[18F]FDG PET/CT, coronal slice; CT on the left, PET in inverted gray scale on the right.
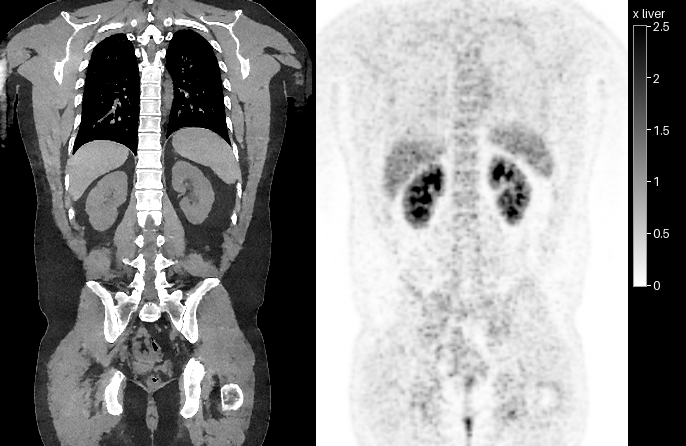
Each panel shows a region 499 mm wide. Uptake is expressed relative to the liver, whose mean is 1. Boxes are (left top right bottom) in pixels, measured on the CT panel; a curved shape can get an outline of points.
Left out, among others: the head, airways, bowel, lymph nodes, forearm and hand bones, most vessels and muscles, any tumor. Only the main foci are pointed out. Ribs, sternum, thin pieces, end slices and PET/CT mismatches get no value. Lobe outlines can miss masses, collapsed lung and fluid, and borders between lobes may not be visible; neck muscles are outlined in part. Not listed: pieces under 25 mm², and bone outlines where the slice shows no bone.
The plane lies in the back part of the trunk.
The left kidney is at (171 160 213 223), mean uptake 1.8 times the liver's. Right kidney (85 170 126 230): mean uptake 2.0 times the liver's. The liver is at (69 139 128 199), mean uptake on this slice 1.0 times the whole liver's mean. Left lower lobe (166 34 229 141): mean uptake 0.3 times the liver's. Right lower lobe, (73 59 139 153), mean uptake 0.4 times the liver's. Left upper lobe at outline 187,26 206,37 212,46 218,64 209,55 196,48 184,36 174,33 180,27. The right upper lobe is at (84 32 134 83), mean uptake 0.3 times the liver's. The spleen is at (171 126 237 183), mean uptake 0.8 times the liver's. Aorta at (163 71 173 115). Left deep back muscles (153 0 171 28): mean uptake 0.3 times the liver's. Right deep back muscles, (127 5 147 30), mean uptake 0.4 times the liver's. Left gluteus maximus, (204 415 245 445) and (236 350 250 384), mean uptake 0.3 times the liver's. Right gluteus maximus, (49 332 99 445), mean uptake 0.3 times the liver's. Left gluteus medius (197 287 243 381): mean uptake 0.3 times the liver's. Right gluteus medius, (77 287 103 350), mean uptake 0.2 times the liver's. The left psoas is at (163 194 181 236), mean uptake 0.2 times the liver's. The right psoas is at (116 194 135 254), mean uptake 0.3 times the liver's. Left hip bone, (180 356 205 418), mean uptake 0.5 times the liver's. Left ilium outline 208,277 218,277 219,283 207,291 196,306 197,339 193,344 182,333 186,300 194,294: mean uptake 0.5 times the liver's. Right ilium, outline 89,280 96,281 111,296 111,308 118,326 118,335 112,341 105,339 104,305 99,296 85,283 85,281, mean uptake 0.6 times the liver's. Right hip bone, (104 369 121 415), mean uptake 0.6 times the liver's. The sacrum is at (138 290 185 329) and (113 291 139 330), mean uptake 0.6 times the liver's. The left femur is at (222 384 242 410), mean uptake 0.2 times the liver's. Left scapula, outline 238,9 240,9 240,13 232,25 232,30 238,40 239,54 248,57 249,60 249,70 245,76 241,70 238,52 236,51 238,42 229,27 219,23 208,23 202,18 208,21 232,22 236,18 236,10, mean uptake 0.5 times the liver's. The right scapula is at outline 62,11 66,11 66,13 67,14 67,16 68,18 72,22 76,22 77,24 78,24 79,22 89,22 90,21 92,21 96,19 98,15 98,18 95,21 91,21 90,23 88,23 85,25 82,25 80,26 79,28 75,31 75,33 74,33 70,37 68,41 68,45 67,46 67,58 64,61 64,63 62,64 62,75 61,76 61,80 60,81 58,81 58,80 56,78 55,78 55,75 54,74 54,65 55,64 55,62 57,60 62,60 63,59 63,57 65,56 65,47 66,46 66,41 68,39 68,37 69,37 70,35 73,33 73,31 74,30 74,27 70,23 70,22 68,21 64,16 63,16 62,14, mean uptake 0.5 times the liver's. Vertebrae (parts of 17 levels) (147 0 151 1) and (147 11 153 19) and (163 16 170 25) and (131 19 135 25) and (142 22 160 34) and (138 34 148 41) and (154 34 163 41) and (140 49 160 65) and (140 67 160 81) and (140 84 160 96) and (140 99 160 114) and (138 116 160 130) and (138 132 160 148) and (136 150 160 166) and (135 169 162 186) and (135 189 162 209) and (136 210 160 228) and (135 235 142 245) and (157 235 164 244) and (122 254 143 269) and (155 255 178 269) and (154 271 174 288) and (127 272 143 290): mean uptake 0.7 times the liver's. Right ribs: (99 24 121 30) and (127 34 134 39) and (85 42 95 51) and (135 49 139 56) and (80 60 87 70) and (138 64 140 70) and (76 79 83 88) and (75 95 81 105) and (74 115 81 129) and (68 137 74 153) and (65 175 68 189) and (68 209 72 218). Left ribs: (175 20 206 30) and (165 32 171 39) and (209 40 219 51) and (161 49 164 56) and (218 61 226 71) and (161 65 162 70) and (223 79 229 90) and (224 95 229 109) and (226 117 231 131) and (232 144 237 160) and (237 182 240 196) and (232 214 235 223).
Increased uptake in or close to the left kidney lies at (176 162 196 180), (191 206 201 216) and (199 194 208 204); highest among them: peak above 2.5 times the liver's mean, the top of the scale. Increased uptake in or close to the right kidney lies at (93 169 125 205) and (94 206 111 218); highest among them: peak above 2.5 times the liver's mean, the top of the scale.